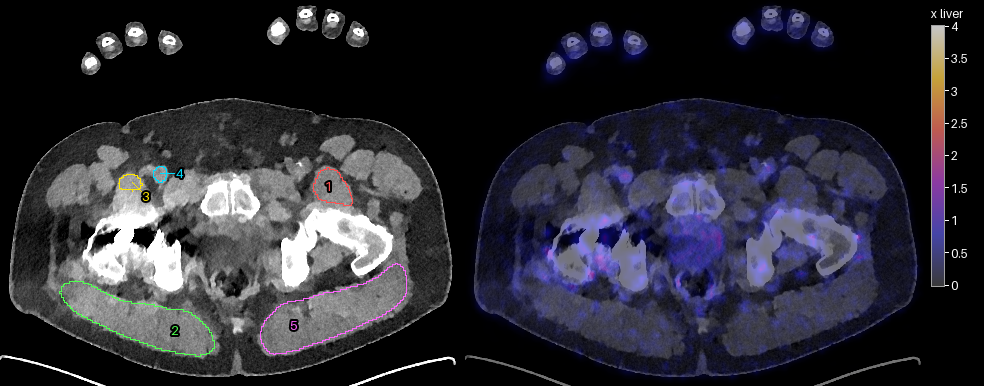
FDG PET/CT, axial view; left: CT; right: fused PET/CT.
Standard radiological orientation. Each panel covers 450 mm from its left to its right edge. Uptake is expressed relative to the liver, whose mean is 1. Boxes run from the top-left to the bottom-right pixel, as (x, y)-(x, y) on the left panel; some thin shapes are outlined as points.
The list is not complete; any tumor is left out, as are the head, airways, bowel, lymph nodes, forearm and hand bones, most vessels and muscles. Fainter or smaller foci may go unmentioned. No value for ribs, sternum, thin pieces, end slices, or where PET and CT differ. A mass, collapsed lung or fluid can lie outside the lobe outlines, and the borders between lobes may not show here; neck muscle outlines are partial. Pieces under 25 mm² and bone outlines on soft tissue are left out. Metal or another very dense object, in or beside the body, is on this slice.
Pelvic level.
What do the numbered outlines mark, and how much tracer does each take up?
1: left iliopsoas muscle, about 0.2 x liver
2: right gluteus maximus, about 0.2 x liver
3: right iliopsoas muscle, about 0.3 x liver
4: right femoral vein
5: left gluteus maximus, about 0.2 x liver
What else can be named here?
Right femoral artery: (143, 166)-(152, 173)
Left ischium: (281, 230)-(314, 286); about 0.5 x liver
Left pubis: (230, 177)-(259, 219); about 0.4 x liver
Right pelvic bone: (146, 238)-(182, 291) and (150, 209)-(159, 217); about 0.4 x liver
Right pubis: (201, 180)-(228, 217); about 0.5 x liver
Coccyx or lowest sacrum: (233, 318)-(242, 330)
Left femur: (302, 206)-(393, 274); about 0.3 x liver
Right femur: outline (147, 214) (154, 219) (135, 226) (132, 245) (118, 257) (124, 266) (121, 278) (108, 281) (82, 258) (93, 234) (92, 248) (100, 251) (119, 230) (116, 225) (119, 220) (135, 220) and (96, 222)-(104, 231); about 0.3 x liver